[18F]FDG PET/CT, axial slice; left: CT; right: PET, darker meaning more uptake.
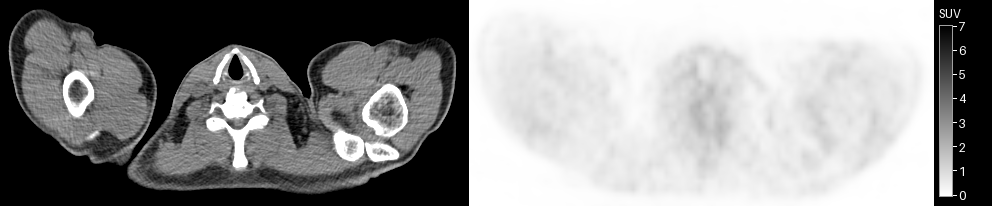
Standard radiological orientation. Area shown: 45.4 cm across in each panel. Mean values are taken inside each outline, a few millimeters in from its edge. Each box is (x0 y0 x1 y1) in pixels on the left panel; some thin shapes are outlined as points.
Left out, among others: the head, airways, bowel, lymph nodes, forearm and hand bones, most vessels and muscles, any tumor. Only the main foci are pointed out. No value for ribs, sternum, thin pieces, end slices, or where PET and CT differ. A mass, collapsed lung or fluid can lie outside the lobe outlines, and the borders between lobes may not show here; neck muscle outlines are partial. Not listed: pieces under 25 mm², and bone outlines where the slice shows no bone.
Level of the lower cervical spine.
Left deep back muscles (part), (247 133 272 161), SUVmean 0.9. The right deep back muscles (part) are at (199 134 229 158), SUVmean 1.0. Left clavicle (333 131 363 160): SUVmean 0.8. Left humerus, (362 84 407 138), SUVmean 0.7. Right humerus (63 70 93 117): SUVmean 0.8. Left scapula (363 138 397 161): SUVmean 0.7. Cervical vertebrae (parts of two levels), (210 88 264 117) and outline 260,114 266,116 266,124 247,130 242,139 246,164 234,166 236,142 233,134 224,126 208,127 207,121 210,118 221,119 238,131, SUVmean 1.5.